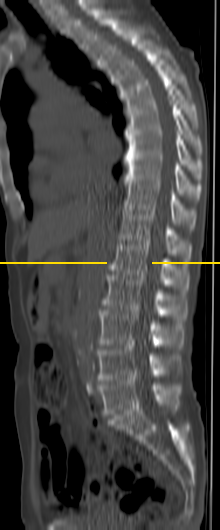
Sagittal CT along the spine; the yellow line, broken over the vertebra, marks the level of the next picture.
The line crosses the L1 vertebral body.
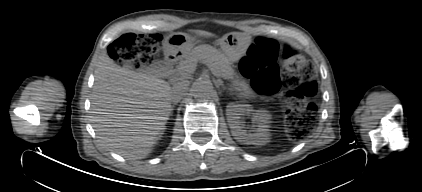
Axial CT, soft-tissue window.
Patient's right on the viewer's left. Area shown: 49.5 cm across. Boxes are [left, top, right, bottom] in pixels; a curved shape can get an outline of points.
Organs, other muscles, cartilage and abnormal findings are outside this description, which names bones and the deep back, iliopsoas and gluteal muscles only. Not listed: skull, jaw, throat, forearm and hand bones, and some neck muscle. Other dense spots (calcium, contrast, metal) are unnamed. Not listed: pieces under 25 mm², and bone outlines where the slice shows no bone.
[{"structure": "L1", "location": "[174, 103, 233, 153]"}, {"structure": "left rib 8", "location": "[321, 66, 325, 78]"}, {"structure": "left rib 9", "location": "[324, 92, 328, 100]"}, {"structure": "left rib 10", "location": "[322, 110, 326, 119]"}, {"structure": "left rib 11", "location": "[293, 144, 303, 151]"}, {"structure": "left rib 12", "location": "[243, 155, 255, 160]"}, {"structure": "right rib 7", "location": "[101, 37, 109, 46]"}, {"structure": "right rib 8", "location": "[88, 75, 92, 86]"}, {"structure": "right rib 9", "location": "[85, 100, 88, 109]"}, {"structure": "right rib 10", "location": "[87, 125, 94, 136]"}, {"structure": "right rib 11", "location": "[112, 154, 123, 161]"}, {"structure": "right rib 12", "location": "[150, 159, 159, 163]"}, {"structure": "left humerus", "location": "[370, 105, 401, 151]"}, {"structure": "right humerus", "location": "[15, 104, 39, 124]"}, {"structure": "left paraspinal muscles", "location": "[207, 151, 250, 172]"}, {"structure": "right paraspinal muscles", "location": "[148, 153, 198, 173]"}, {"structure": "right psoas muscle", "location": "[174, 126, 180, 139]"}]